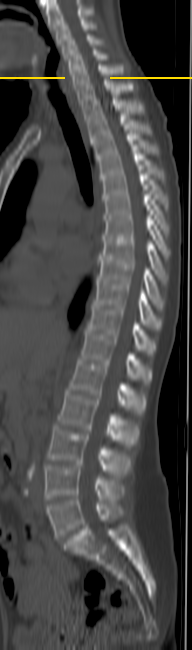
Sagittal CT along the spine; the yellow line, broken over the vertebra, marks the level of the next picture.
The slice is at C6.
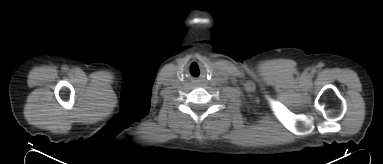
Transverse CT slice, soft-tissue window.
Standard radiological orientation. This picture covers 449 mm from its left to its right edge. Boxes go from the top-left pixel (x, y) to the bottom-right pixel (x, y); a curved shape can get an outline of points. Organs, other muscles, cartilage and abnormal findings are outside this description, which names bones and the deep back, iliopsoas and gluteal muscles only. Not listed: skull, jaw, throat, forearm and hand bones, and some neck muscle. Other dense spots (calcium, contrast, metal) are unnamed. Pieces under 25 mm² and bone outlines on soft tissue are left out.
On this slice:
- C6 vertebra: (178, 88) to (218, 102) and (181, 109) to (196, 119) and (201, 111) to (213, 119)
- Part of C7: (207, 105) to (223, 111) and (179, 105) to (189, 109)
- Left clavicle: (273, 102) to (312, 133)
- Left humerus: (315, 84) to (345, 122)
- Right humerus: (55, 81) to (73, 108)
- Left scapula: (318, 119) to (338, 131)
- Left deep back muscles (part): (204, 116) to (226, 136)
- Right deep back muscles (part): (169, 115) to (191, 134)